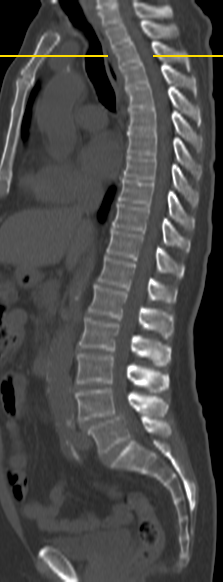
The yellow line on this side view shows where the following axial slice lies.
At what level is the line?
The slice is at T3.
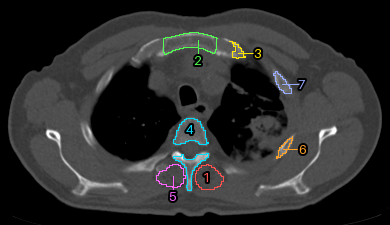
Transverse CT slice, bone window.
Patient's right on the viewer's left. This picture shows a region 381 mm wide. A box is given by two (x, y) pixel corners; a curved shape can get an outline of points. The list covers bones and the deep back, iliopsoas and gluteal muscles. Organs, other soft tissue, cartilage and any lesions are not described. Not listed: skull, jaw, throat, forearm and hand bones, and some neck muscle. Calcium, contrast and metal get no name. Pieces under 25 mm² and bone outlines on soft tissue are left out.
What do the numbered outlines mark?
1: left deep back muscles
2: sternum
3: left 1st rib
4: T3 vertebra
5: right deep back muscles
6: left 3rd rib
7: left 2nd rib
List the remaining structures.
Part of T4: (156, 164)-(166, 170) and (172, 151)-(180, 155)
Left 4th rib: (225, 166)-(243, 173)
Right 1st rib: (132, 44)-(146, 63)
Right 2nd rib: (96, 71)-(112, 93)
Right 3rd rib: (81, 124)-(94, 146)
Right 4th rib: (127, 153)-(167, 170)
Left scapula: outline (330, 126) (335, 126) (336, 132) (322, 141) (317, 158) (304, 173) (308, 191) (297, 193) (290, 187) (282, 187) (258, 192) (260, 185) (278, 184) (303, 169) (317, 152) (319, 131)
Right scapula: outline (47, 129) (59, 133) (63, 157) (81, 175) (100, 182) (119, 181) (125, 190) (95, 187) (81, 195) (74, 193) (78, 179) (62, 160) (57, 144) (46, 136)